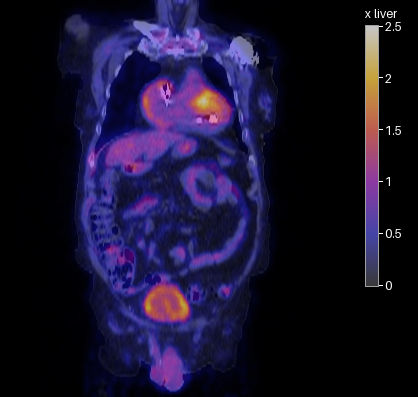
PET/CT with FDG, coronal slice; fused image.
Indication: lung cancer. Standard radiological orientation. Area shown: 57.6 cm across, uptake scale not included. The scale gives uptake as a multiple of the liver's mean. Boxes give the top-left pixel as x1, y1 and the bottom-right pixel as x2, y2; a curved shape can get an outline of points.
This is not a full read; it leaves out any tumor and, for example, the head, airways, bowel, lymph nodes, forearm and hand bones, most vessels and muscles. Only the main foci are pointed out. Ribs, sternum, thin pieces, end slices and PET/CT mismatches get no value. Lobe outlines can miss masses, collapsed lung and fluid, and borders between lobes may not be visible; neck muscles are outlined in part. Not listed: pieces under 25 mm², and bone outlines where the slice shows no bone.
The plane lies in the front part of the trunk.
Urinary bladder, x1=146 y1=284 x2=188 y2=321, peak uptake 2.1 times the liver's mean. Liver x1=105 y1=131 x2=183 y2=165: here 0.9 times the whole liver's mean. Right middle lobe x1=96 y1=84 x2=140 y2=149: mean uptake 0.2 times the liver's. The left upper lobe is at outline 205,59 215,59 215,62 224,69 235,105 231,105 228,102 225,94 218,90 215,81 209,77 208,72 203,68 and outline 236,119 238,119 238,124 240,128 240,140 242,144 245,144 246,149 242,149 242,147 240,146 238,134 236,133, mean uptake 0.2 times the liver's. Right upper lobe x1=110 y1=53 x2=158 y2=90: mean uptake 0.2 times the liver's. Stomach x1=172 y1=138 x2=195 y2=158 and x1=121 y1=163 x2=151 y2=174: mean uptake 0.9 times the liver's. The myocardium is at x1=198 y1=94 x2=228 y2=130, peak uptake 2.4 times the liver's mean. Right atrium x1=142 y1=84 x2=165 y2=127: mean uptake 1.0 times the liver's. Left ventricle: x1=212 y1=116 x2=219 y2=118. Right ventricle, x1=165 y1=72 x2=214 y2=133, mean uptake 0.8 times the liver's. The left clavicle is at x1=187 y1=28 x2=198 y2=40. The right clavicle is at x1=135 y1=22 x2=167 y2=43, mean uptake 0.8 times the liver's. Sternum: x1=157 y1=38 x2=197 y2=55. Right ribs at x1=125 y1=50 x2=131 y2=58 and x1=115 y1=66 x2=119 y2=74 and x1=106 y1=88 x2=109 y2=96 and x1=102 y1=106 x2=105 y2=118 and x1=97 y1=125 x2=100 y2=133 and x1=89 y1=153 x2=93 y2=165. Left ribs: x1=215 y1=56 x2=221 y2=62 and x1=227 y1=75 x2=230 y2=83 and x1=233 y1=91 x2=237 y2=105 and x1=239 y1=113 x2=242 y2=121 and x1=242 y1=128 x2=246 y2=137.
Increased uptake in or close to the urinary bladder lies at x1=147 y1=306 x2=149 y2=308 and x1=181 y1=300 x2=184 y2=308; highest among them: peak uptake 2.1 times the liver's mean.